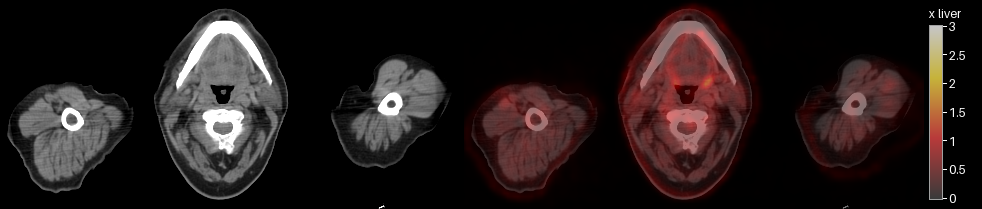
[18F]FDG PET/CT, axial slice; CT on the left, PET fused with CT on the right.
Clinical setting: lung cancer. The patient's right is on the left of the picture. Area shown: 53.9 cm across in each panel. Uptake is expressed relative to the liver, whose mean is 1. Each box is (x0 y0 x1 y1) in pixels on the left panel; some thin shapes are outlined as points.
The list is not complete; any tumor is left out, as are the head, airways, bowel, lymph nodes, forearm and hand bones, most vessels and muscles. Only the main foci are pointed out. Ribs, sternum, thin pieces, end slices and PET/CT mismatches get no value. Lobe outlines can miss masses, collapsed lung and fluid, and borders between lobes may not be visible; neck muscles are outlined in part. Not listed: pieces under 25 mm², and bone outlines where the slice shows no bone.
Level of the upper cervical spine.
[{"structure": "left humerus", "location": "(379 92 401 114)"}, {"structure": "right humerus", "location": "(62 108 82 130)"}, {"structure": "cervical vertebra", "location": "(203 110 242 151)"}]
There is a focus of increased uptake at the level of the upper neck, left of the midline, in front of the spine (peak uptake 1.5 times the liver's mean), at (241 79 245 84).